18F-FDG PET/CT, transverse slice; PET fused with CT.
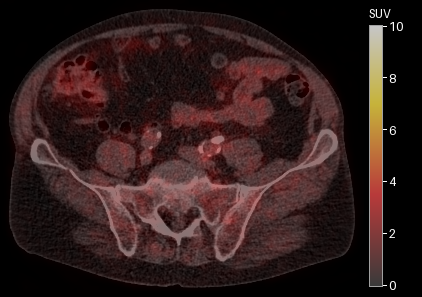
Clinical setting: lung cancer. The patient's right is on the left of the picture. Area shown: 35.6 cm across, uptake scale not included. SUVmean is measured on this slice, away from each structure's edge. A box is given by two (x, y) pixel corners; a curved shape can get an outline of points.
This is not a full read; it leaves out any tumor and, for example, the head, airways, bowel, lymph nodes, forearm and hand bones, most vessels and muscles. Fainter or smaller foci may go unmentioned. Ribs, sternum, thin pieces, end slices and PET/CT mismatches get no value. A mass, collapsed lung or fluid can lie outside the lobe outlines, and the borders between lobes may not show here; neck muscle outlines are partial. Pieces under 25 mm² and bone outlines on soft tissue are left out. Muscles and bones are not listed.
The slice passes through the pelvis.
Outlined structures:
Left iliac artery: (199, 136)-(223, 155); SUVmean 1.9
Right iliac artery: (140, 129)-(159, 149); SUVmean 1.4
Left iliac vein: (179, 147)-(215, 168); SUVmean 1.3
Right common iliac vein: (140, 150)-(152, 165)